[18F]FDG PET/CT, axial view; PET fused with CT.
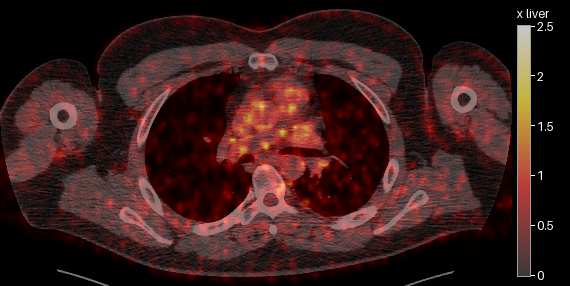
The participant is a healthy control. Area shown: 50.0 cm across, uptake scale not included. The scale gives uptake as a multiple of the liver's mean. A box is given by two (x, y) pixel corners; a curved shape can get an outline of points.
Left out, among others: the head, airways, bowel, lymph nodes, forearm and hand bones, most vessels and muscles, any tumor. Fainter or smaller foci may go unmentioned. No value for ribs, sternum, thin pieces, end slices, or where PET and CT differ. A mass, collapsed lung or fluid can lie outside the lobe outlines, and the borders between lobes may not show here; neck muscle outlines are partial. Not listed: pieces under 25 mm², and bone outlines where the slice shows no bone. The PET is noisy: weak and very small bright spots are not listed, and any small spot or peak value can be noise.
Thoracic level.
| Structure | Location | Uptake |
|---|---|---|
| left lower lobe | (293, 172)-(363, 215) | mean uptake 0.3 times the liver's |
| right lower lobe | (187, 170)-(249, 221) | mean uptake 0.4 times the liver's |
| left upper lobe | (313, 77)-(387, 201) | mean uptake 0.3 times the liver's |
| right upper lobe | (146, 77)-(238, 215) | mean uptake 0.2 times the liver's |
| aorta | (247, 103)-(274, 128) and (281, 155)-(306, 178) | mean uptake 0.8 times the liver's |
| pulmonary artery | outline (283, 77) (293, 79) (302, 88) (303, 103) (296, 115) (267, 146) (228, 155) (229, 148) (243, 137) (271, 130) (283, 123) (272, 92) (272, 85) | mean uptake 0.8 times the liver's |
| left deep back muscles | (277, 214)-(310, 238) | mean uptake 0.4 times the liver's |
| right deep back muscles | (234, 214)-(268, 240) | mean uptake 0.4 times the liver's |
| left humerus | (451, 86)-(476, 112) | mean uptake 0.2 times the liver's |
| right humerus | (49, 102)-(76, 129) | mean uptake 0.2 times the liver's |
| left scapula | outline (418, 190) (426, 193) (427, 200) (410, 209) (387, 229) (376, 233) (375, 230) (398, 214) | mean uptake 0.3 times the liver's |
| right scapula | outline (124, 207) (132, 209) (157, 234) (170, 242) (163, 243) (140, 226) (124, 221) (119, 215) | mean uptake 0.5 times the liver's |
| sternum | (249, 53)-(276, 69) | - |
| vertebrae (parts of two levels) | (241, 165)-(296, 224) and (269, 225)-(276, 233) | mean uptake 0.6 times the liver's |
| right ribs | outline (166, 90) (168, 93) (165, 100) (157, 110) (145, 138) (138, 144) (138, 130) (147, 110) and (140, 179)-(162, 213) and outline (251, 191) (253, 196) (243, 205) (237, 222) (207, 235) (195, 232) (197, 225) (211, 224) (230, 214) | - |
| left ribs | outline (352, 77) (376, 94) (387, 111) (388, 123) (381, 118) (368, 97) (358, 89) and (385, 159)-(397, 190) and (329, 207)-(376, 229) | - |